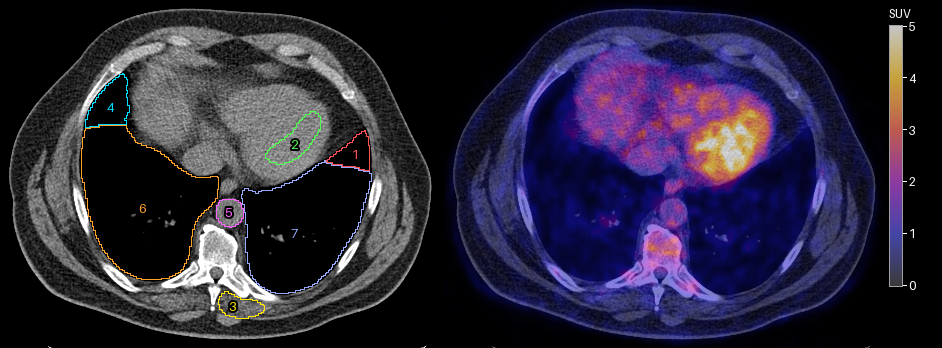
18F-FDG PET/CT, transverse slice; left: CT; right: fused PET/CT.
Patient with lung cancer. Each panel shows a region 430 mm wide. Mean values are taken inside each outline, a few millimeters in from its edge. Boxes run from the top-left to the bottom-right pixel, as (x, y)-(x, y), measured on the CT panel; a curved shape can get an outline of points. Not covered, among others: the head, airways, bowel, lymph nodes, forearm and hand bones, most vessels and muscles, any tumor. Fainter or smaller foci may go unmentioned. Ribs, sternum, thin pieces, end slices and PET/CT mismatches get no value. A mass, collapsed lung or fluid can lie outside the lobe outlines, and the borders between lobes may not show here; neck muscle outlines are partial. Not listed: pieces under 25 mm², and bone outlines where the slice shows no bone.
Level of the lung bases and upper abdomen.
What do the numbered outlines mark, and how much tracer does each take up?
1: left upper lobe, SUVmean about 0.5
2: left ventricle
3: left deep back muscles, SUVmean about 0.6
4: right middle lobe, SUVmean about 0.4
5: aorta, SUVmean about 1.6
6: right lower lobe, SUVmean about 0.7
7: left lower lobe, SUVmean about 0.6
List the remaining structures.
Liver: (138, 62)-(189, 144); SUVmean about 1.9
Myocardium: (242, 100)-(331, 182); SUVmean about 3.5
Right atrium: (199, 123)-(228, 155)
Right ventricle: (219, 83)-(309, 138); SUVmean about 2.2
Inferior vena cava: (182, 145)-(223, 175); SUVmean about 1.6
Right deep back muscles: (158, 288)-(208, 310); SUVmean about 0.7
Vertebrae (parts of two levels): (187, 225)-(246, 296) and (209, 287)-(220, 303); SUVmean about 2.2
Right ribs: outline (120, 55) (127, 58) (128, 65) (108, 79) (89, 103) (84, 115) (79, 118) (88, 94) (98, 84) (108, 65) and (75, 188)-(87, 235) and outline (194, 263) (196, 263) (197, 269) (183, 284) (172, 287) (161, 285) (184, 272) and outline (105, 265) (117, 270) (122, 276) (126, 277) (128, 282) (131, 282) (133, 287) (140, 290) (135, 292) (134, 290) (128, 290) (116, 283) (105, 270)
Left ribs: (340, 88)-(354, 101) and (369, 180)-(380, 213) and (336, 242)-(357, 273) and outline (237, 265) (250, 280) (274, 298) (271, 300) (259, 298) (250, 293) (248, 286) (235, 273)